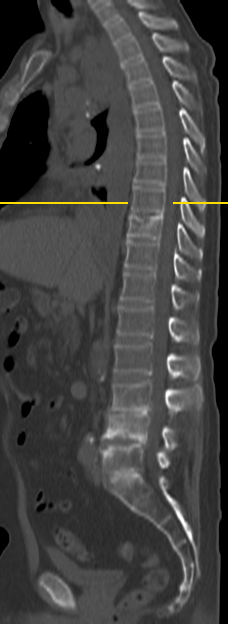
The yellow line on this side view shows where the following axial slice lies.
Level: T9.
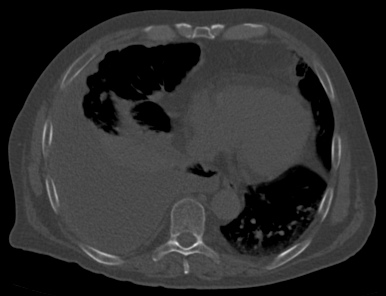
Axial CT, bone window.
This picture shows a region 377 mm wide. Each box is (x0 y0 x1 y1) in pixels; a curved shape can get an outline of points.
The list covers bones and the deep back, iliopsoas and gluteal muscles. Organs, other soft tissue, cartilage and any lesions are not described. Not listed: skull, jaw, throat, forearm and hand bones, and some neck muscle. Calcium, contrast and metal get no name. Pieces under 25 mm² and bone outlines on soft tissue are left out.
Labeled structures:
- Part of T8: (184 260 187 273)
- T9 vertebra: (151 199 219 262)
- Left 6th rib: (316 67 334 100)
- Left 7th rib: (332 135 340 169)
- Left 8th rib: (318 189 332 222)
- Left 9th rib: outline 304,241 309,241 308,245 291,259 274,268 263,268 271,264 279,254
- Right 6th rib: outline 82,55 91,59 69,83 61,88 67,70
- Right 7th rib: (42 121 52 156)
- Right 8th rib: (46 180 58 214)
- Right 9th rib: (81 246 125 265)
- Sternum: (189 32 214 38)
- Left deep back muscles: (190 257 235 276)
- Right deep back muscles: (139 255 180 274)